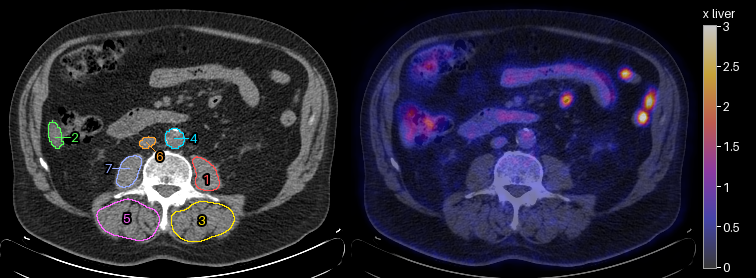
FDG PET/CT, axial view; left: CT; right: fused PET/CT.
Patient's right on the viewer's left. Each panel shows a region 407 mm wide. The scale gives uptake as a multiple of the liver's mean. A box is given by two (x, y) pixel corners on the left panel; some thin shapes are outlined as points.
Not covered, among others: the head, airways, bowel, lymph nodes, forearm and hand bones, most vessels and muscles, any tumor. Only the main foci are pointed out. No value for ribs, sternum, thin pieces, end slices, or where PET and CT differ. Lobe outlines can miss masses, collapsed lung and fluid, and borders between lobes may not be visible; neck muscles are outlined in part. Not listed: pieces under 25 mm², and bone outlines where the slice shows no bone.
The slice passes through the abdomen.
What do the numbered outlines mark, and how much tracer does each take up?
1: left psoas, mean uptake 0.3 times the liver's
2: liver
3: left deep back muscles, mean uptake 0.2 times the liver's
4: aorta, mean uptake 0.8 times the liver's
5: right deep back muscles, mean uptake 0.2 times the liver's
6: inferior vena cava
7: right psoas, mean uptake 0.3 times the liver's
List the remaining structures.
Vertebra: outline (156, 152) (169, 152) (184, 158) (190, 166) (190, 186) (196, 192) (210, 195) (215, 200) (205, 196) (192, 196) (182, 203) (173, 201) (167, 207) (165, 223) (162, 225) (163, 207) (158, 200) (150, 200) (145, 193) (127, 193) (116, 197) (141, 185) (144, 166); mean uptake 0.6 times the liver's
There is also increased uptake at (294, 94)-(302, 108), (287, 112)-(296, 122), (270, 70)-(278, 76) and (213, 96)-(218, 102) (highest among them: peak over 3 x liver, where the scale ends), outside the named organs.